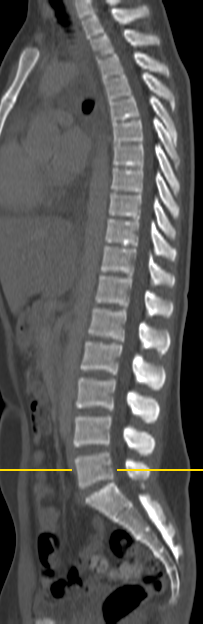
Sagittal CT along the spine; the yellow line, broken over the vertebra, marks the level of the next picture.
The line crosses the L5 vertebral body.
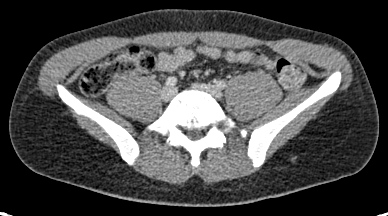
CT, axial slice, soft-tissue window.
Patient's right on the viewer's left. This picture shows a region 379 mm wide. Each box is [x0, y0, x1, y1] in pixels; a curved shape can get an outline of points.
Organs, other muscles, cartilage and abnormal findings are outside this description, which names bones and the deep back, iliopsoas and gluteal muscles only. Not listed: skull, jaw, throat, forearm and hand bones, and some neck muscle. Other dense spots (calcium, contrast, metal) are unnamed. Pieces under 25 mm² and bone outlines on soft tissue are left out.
Structures:
L5: [149, 90, 223, 165] and [228, 121, 233, 126]
Left iliac bone: outline 335,72 340,73 337,88 285,124 271,139 260,165 254,166 248,155 252,132 293,110
Right iliac bone: outline 57,84 89,109 122,127 133,138 139,152 131,165 124,160 117,142 102,126 75,111 60,97
Sacrum: [241, 130, 245, 137]
Left paraspinal muscles: [203, 147, 248, 180]
Right paraspinal muscles: [140, 141, 190, 180]
Left gluteus medius: outline 323,98 327,103 316,118 282,148 269,151 275,136 292,119
Right gluteus medius: outline 72,113 96,122 114,142 113,148 104,145 78,126
Left iliopsoas muscle: [223, 73, 310, 123]
Right iliopsoas muscle: [83, 75, 162, 124]